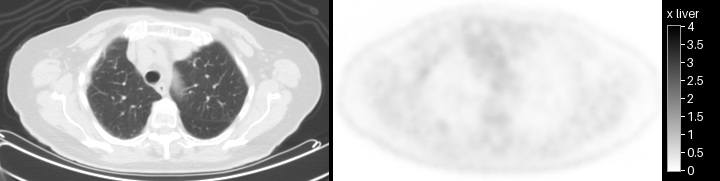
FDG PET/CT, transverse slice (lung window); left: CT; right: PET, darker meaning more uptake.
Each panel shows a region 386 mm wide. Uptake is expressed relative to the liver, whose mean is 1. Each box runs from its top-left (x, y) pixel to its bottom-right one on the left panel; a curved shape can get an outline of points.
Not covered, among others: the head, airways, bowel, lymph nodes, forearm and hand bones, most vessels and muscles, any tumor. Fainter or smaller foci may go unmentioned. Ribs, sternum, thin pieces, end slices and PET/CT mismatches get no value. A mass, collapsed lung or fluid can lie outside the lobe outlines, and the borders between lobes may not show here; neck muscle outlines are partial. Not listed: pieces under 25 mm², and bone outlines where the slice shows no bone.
Thoracic level.
Left lower lobe: (181, 115) to (230, 139). Left upper lobe (170, 41) to (248, 123): mean uptake 0.2 times the liver's. Left deep back muscles at (170, 142) to (189, 155). The right deep back muscles are at (140, 141) to (162, 156), mean uptake 0.4 times the liver's. The left scapula is at outline (270, 93) (278, 93) (279, 96) (270, 101) (265, 116) (248, 130) (245, 136) (246, 141) (224, 148) (223, 145) (226, 141) (240, 137) (266, 112) (268, 107) (267, 97). The right scapula is at outline (53, 93) (64, 95) (67, 115) (91, 139) (107, 143) (110, 150) (98, 145) (87, 145) (84, 142) (84, 133) (67, 118) (63, 103) (59, 99) (53, 98). Sternum at (143, 22) to (194, 40). Vertebrae (parts of three levels) (158, 99) to (173, 106) and (152, 106) to (176, 127) and (149, 133) to (157, 137) and (169, 133) to (176, 137) and (150, 134) to (179, 158) and (179, 140) to (190, 147) and (139, 142) to (147, 146): mean uptake 0.7 times the liver's. Right ribs at (87, 54) to (97, 68) and (80, 73) to (84, 85) and (80, 92) to (87, 108) and outline (94, 124) (109, 136) (122, 141) (136, 139) (145, 133) (148, 126) (150, 128) (149, 135) (137, 144) (124, 145) (107, 140). The left ribs are at (236, 56) to (246, 76) and (249, 87) to (253, 98) and (237, 105) to (247, 122) and outline (179, 129) (189, 137) (199, 141) (211, 140) (229, 130) (230, 132) (221, 141) (214, 144) (191, 144).